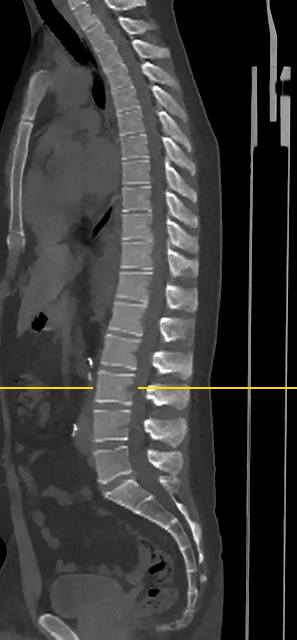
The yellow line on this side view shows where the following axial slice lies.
The line crosses the L3 vertebral body.
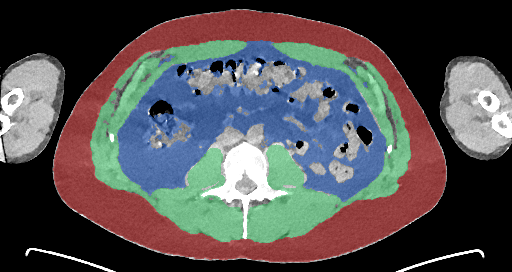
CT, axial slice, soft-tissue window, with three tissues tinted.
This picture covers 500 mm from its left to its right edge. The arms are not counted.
Cross-sectional areas at the third lumbar vertebra:
Green: skeletal muscle, 179 cm²
Red: subcutaneous fat, 252 cm²
Blue: visceral fat, 189 cm²